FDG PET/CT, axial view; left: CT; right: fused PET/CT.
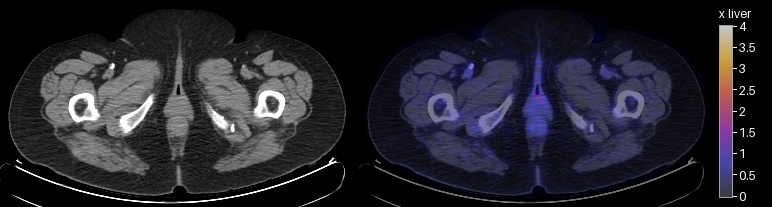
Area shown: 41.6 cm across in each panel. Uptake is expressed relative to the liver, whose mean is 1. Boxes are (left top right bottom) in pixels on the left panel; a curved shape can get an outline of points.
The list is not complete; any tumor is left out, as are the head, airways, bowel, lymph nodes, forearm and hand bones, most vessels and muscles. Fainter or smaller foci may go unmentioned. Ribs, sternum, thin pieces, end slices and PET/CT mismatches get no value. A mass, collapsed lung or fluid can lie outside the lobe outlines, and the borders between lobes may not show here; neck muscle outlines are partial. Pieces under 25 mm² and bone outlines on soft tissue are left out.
The slice passes through the pelvis.
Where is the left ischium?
At (207 106 227 128).
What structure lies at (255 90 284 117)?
Left femur, mean uptake 0.3 times the liver's.
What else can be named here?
Right gluteus maximus: (63 133 144 172); mean uptake 0.3 times the liver's
Left gluteus maximus: (219 130 285 170); mean uptake 0.2 times the liver's
Right inferior pubic (ischiopubic) ramus and ischium: outline 151,95 153,95 152,102 142,119 131,130 124,132 119,126 121,117 139,108; mean uptake 0.5 times the liver's
Right femur: (68 92 99 121); mean uptake 0.4 times the liver's